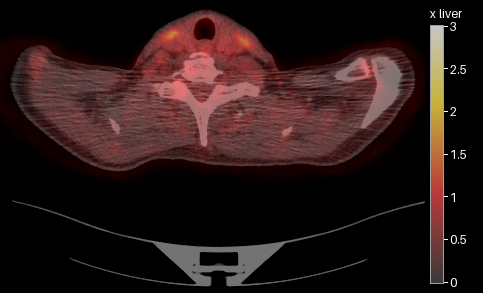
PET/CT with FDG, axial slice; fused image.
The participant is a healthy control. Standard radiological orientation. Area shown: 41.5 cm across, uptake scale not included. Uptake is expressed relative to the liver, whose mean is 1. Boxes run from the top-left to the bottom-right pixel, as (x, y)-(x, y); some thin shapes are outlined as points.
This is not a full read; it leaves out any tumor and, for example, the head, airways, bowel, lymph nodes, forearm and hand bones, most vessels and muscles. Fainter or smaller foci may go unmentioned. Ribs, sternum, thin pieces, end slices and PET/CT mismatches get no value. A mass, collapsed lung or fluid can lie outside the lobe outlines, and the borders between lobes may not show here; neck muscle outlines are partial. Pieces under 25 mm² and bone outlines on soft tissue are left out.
Lower neck and top of the chest.
| Structure | Location | Uptake |
|---|---|---|
| left thyroid lobe | (217, 33)-(229, 50) | - |
| right thyroid lobe | (179, 31)-(193, 48) | - |
| left deep back muscles | (211, 107)-(240, 146) | mean uptake 0.4 times the liver's |
| right deep back muscles | (164, 104)-(194, 142) | mean uptake 0.5 times the liver's |
| left clavicle | (334, 58)-(369, 80) | mean uptake 0.5 times the liver's |
| left scapula | (361, 56)-(400, 127) | mean uptake 0.3 times the liver's |
| vertebrae (parts of three levels) | (191, 53)-(203, 57) and (171, 58)-(222, 82) and outline (177, 81) (198, 103) (205, 103) (217, 86) (236, 86) (242, 93) (218, 103) (208, 113) (205, 145) (201, 143) (197, 116) (189, 103) (182, 98) (161, 97) (158, 91) (161, 84) | mean uptake 0.7 times the liver's |
| left rib | (239, 83)-(257, 95) | - |
There is a focus of increased uptake in the lower neck, right of the midline, next to the right thyroid lobe (peak uptake 1.7 times the liver's mean), at (166, 31)-(177, 38). Focal uptake in the lower neck, left of the midline, at (240, 39)-(247, 44): peak uptake 1.5 times the liver's mean.